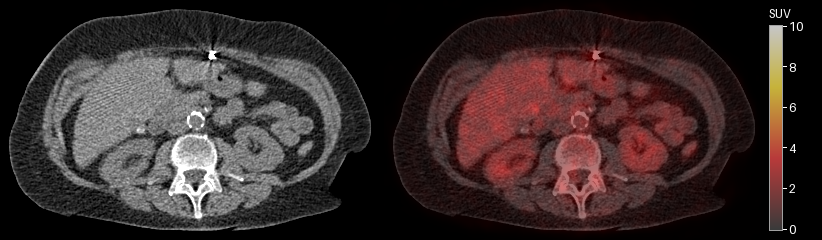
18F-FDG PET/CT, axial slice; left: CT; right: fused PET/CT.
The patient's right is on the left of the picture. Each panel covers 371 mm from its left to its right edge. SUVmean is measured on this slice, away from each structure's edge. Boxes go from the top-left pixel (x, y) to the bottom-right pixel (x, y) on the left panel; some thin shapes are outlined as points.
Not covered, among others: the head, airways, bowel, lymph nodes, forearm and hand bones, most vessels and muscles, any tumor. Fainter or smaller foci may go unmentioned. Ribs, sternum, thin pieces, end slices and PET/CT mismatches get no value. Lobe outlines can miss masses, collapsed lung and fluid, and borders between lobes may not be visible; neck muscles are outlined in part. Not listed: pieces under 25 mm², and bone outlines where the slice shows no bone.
The slice passes through the abdomen.
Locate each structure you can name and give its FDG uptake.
Left kidney (234, 124) to (283, 169): mean SUV 2.3. Right kidney, (101, 138) to (153, 183), mean SUV 2.3. Liver, (73, 57) to (172, 166) and (173, 58) to (207, 83), mean SUV 2.2. The pancreas is at (170, 93) to (195, 114), mean SUV 1.6. Stomach with its contents, (202, 72) to (241, 96), mean SUV 2.0. Aorta (187, 112) to (204, 129): mean SUV 2.0. IVC at (168, 120) to (186, 134). The left paraspinal muscles are at (205, 181) to (266, 216), mean SUV 0.8. Right paraspinal muscles, (124, 187) to (189, 216), mean SUV 0.8. Left psoas muscle, (216, 140) to (240, 169), mean SUV 0.7. The right psoas muscle is at (154, 143) to (169, 176), mean SUV 0.7. The vertebrae (parts of two levels) are at (168, 135) to (221, 194) and (227, 174) to (243, 180) and outline (205, 181) (212, 189) (201, 197) (201, 216) (196, 217) (193, 201) (186, 193) (179, 193) (178, 190) (183, 183) (189, 184) (190, 188) (197, 192), mean SUV 2.0.